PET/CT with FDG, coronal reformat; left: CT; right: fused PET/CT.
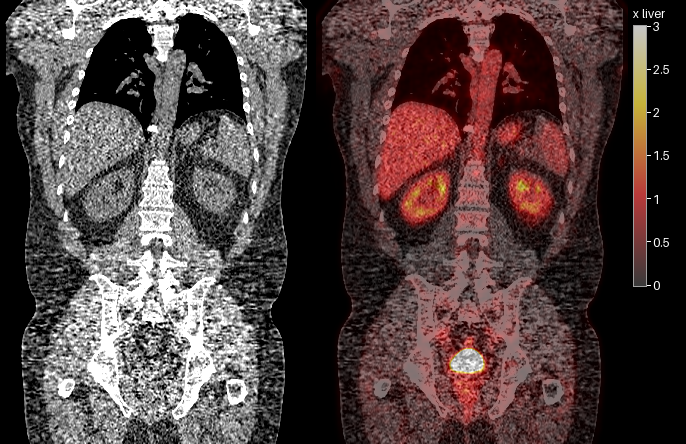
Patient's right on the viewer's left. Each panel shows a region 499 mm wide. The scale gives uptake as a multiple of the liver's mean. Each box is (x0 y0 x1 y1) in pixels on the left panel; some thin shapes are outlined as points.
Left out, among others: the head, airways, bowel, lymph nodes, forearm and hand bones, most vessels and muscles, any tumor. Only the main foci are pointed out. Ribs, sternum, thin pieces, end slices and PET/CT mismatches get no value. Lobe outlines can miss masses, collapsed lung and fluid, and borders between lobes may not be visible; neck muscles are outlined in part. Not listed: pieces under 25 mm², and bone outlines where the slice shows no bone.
The plane lies in the back part of the trunk.
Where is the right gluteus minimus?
At (85 352 91 361).
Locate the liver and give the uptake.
At (63 104 142 197); here 1.0 times the whole liver's mean.
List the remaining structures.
Right upper lobe: (85 19 151 72); mean uptake 0.2 times the liver's
Left gluteus minimus: outline 213,349 218,350 220,359 224,363 225,371 222,371 219,367 220,360 212,352
Left gluteus medius: (205 286 251 376); mean uptake 0.2 times the liver's
Right deep back muscles: (138 0 154 8)
Right ribs: outline 130,10 135,10 135,11 138,13 138,15 137,15 136,17 124,17 123,18 119,18 118,20 116,20 114,22 112,22 111,24 108,25 107,27 103,28 103,26 105,25 105,23 107,23 108,21 110,20 110,19 112,18 121,18 122,16 126,15 127,13 130,11 and (147 26 151 33) and (86 48 92 56) and (79 70 83 78) and (72 88 78 94) and (68 101 74 107) and (68 116 72 124) and (63 132 68 141) and (59 155 62 166) and (57 185 60 194) and (63 211 67 220)
Pulmonary artery: (191 66 199 75)
Left psoas: (172 205 195 253); mean uptake 0.1 times the liver's
Right lower lobe: (76 63 154 140); mean uptake 0.3 times the liver's
Left gluteus maximus: (221 412 248 443) and (244 350 255 376); mean uptake 0.2 times the liver's
Right kidney: (83 170 132 222); mean uptake 1.2 times the liver's
Left ilium, acetabulum and ischium: (171 277 215 418); mean uptake 0.4 times the liver's
Right psoas: (116 207 139 258); mean uptake 0.1 times the liver's
Right gluteus medius: (52 280 98 374); mean uptake 0.2 times the liver's
Vertebrae (parts of 12 levels): (151 0 171 12) and (166 4 184 18) and (136 9 156 21) and (154 26 172 43) and (155 44 170 58) and (157 57 165 61) and (152 160 164 163) and (144 166 171 184) and (140 188 172 207) and (139 211 172 231) and (141 233 170 245) and (127 251 151 272) and (160 252 185 273) and (130 268 150 289) and (158 270 178 291); mean uptake 0.5 times the liver's
Right femur: (58 378 73 398); mean uptake 0.1 times the liver's
Left ribs: outline 186,6 193,6 206,10 208,13 213,15 215,20 207,17 206,15 198,14 197,12 183,12 and (174 23 178 31) and (229 37 235 43) and (237 57 242 63) and (240 72 245 81) and (243 88 248 96) and (243 103 248 112) and (247 123 252 134) and (253 148 257 160) and (252 182 255 192) and (244 212 246 222)
Right ilium, acetabulum and ischium: outline 94,274 104,275 118,289 115,316 120,333 111,343 117,365 118,392 123,402 131,409 128,417 122,414 120,407 110,398 104,388 94,380 93,375 88,370 92,356 101,345 102,302 96,281 90,279 91,275; mean uptake 0.3 times the liver's
Right scapula: outline 65,0 74,0 79,4 90,4 76,15 73,23 74,34 72,39 65,39 62,33 63,29 70,28 73,22 73,12; mean uptake 0.3 times the liver's
Left femur: (227 380 246 403); mean uptake 0.1 times the liver's
Left kidney: (193 170 235 213); mean uptake 1.1 times the liver's
Stomach: (179 123 202 144); mean uptake 0.9 times the liver's
Left scapula: outline 225,0 250,0 246,9 249,21 253,25 259,26 256,34 249,33 247,15 244,10 235,3; mean uptake 0.3 times the liver's
Sacrum: (116 286 143 332) and (162 290 187 333) and (141 299 162 321); mean uptake 0.4 times the liver's
Right gluteus maximus: (49 397 82 443) and (48 347 60 381); mean uptake 0.2 times the liver's
Left deep back muscles: (167 0 182 5)
Aorta: (157 51 185 148); mean uptake 0.8 times the liver's
Left upper lobe: (174 16 237 66); mean uptake 0.2 times the liver's
Right adrenal gland: (133 151 137 160)
Spleen: (199 116 251 176); mean uptake 0.6 times the liver's
Right middle lobe: (85 73 92 75)
Left lower lobe: (175 66 245 128) and (186 59 191 63); mean uptake 0.3 times the liver's
Increased uptake in or close to the left kidney lies at (203 182 208 189); peak uptake 2.4 times the liver's mean. Increased uptake in or close to the right kidney lies at (124 186 128 191); peak uptake 2.3 times the liver's mean.
There is increased uptake at (133 349 167 373) (peak above 3 times the liver's mean, the top of the scale).